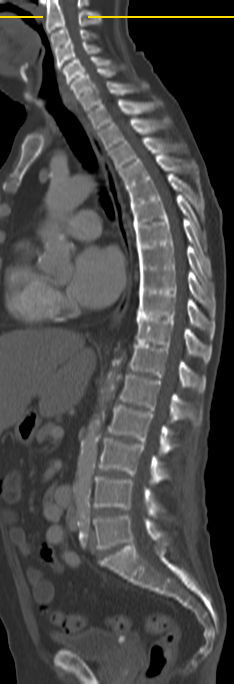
The yellow line on this side view shows where the following axial slice lies.
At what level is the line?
The line crosses the C2 vertebral body.
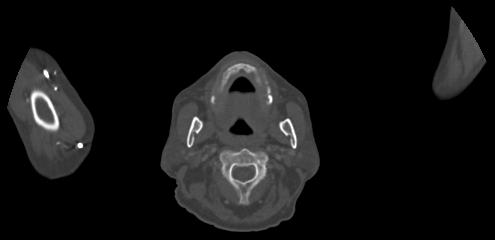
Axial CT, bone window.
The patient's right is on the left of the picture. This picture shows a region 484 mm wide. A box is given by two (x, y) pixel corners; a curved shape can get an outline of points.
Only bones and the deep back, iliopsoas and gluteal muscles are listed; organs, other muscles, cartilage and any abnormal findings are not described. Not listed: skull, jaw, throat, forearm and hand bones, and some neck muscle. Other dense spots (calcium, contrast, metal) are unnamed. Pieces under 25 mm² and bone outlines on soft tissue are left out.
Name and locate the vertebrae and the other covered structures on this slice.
Labeled structures:
C2: (219, 148)-(267, 204)
Right humerus: (30, 89)-(59, 133)